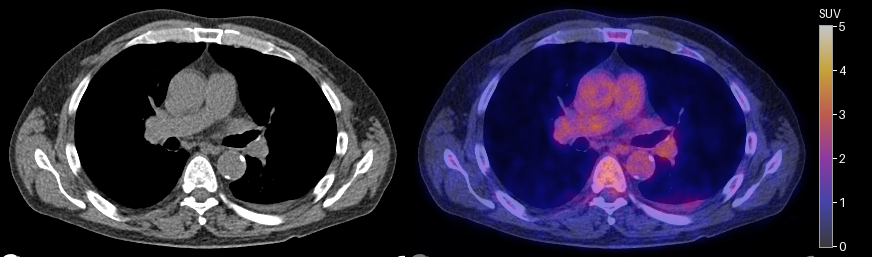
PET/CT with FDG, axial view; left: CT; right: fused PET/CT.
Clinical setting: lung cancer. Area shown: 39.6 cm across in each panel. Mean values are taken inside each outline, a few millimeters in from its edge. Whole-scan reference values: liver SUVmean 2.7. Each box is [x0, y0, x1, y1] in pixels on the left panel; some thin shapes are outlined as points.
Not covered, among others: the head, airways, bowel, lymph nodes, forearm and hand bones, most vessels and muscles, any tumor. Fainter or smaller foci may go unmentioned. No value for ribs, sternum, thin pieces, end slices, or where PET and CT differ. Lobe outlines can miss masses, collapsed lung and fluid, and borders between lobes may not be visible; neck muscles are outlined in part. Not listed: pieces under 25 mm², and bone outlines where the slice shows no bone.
Thoracic level.
The left lower lobe is at [230, 155, 326, 203], SUVmean 0.9, well below the liver. Right lower lobe, [87, 146, 187, 207], SUVmean 0.7, well below the liver. Left upper lobe [210, 45, 335, 168]: SUVmean 0.6, well below the liver. The right upper lobe is at [76, 43, 204, 170], SUVmean 0.5, well below the liver. The aorta is at [170, 72, 204, 107] and [217, 149, 246, 179], SUVmean 2.3, similar to the liver. The pulmonary artery is at [151, 72, 235, 139] and [253, 140, 267, 156], SUVmean 2.4, similar to the liver. Left deep back muscles, [208, 208, 243, 230], SUVmean 1.0. Right deep back muscles [159, 208, 196, 230]: SUVmean 0.9. Left scapula at outline 369,151 372,153 369,167 357,174 336,200 324,206 324,202 332,198 353,177 358,163. Right scapula: outline 37,150 47,157 58,174 63,190 70,197 81,201 84,207 71,201 61,191 55,175 38,165 35,159. The sternum is at [192, 28, 224, 43]. The vertebrae (parts of two levels) are at [184, 157, 216, 193] and [181, 197, 216, 213] and [199, 215, 204, 224], SUVmean 2.6. The right ribs are at [125, 35, 146, 47] and [70, 77, 87, 113] and [67, 146, 79, 174] and [88, 192, 118, 219]. Left ribs at [265, 42, 295, 61] and [322, 85, 340, 111] and [336, 132, 346, 154] and [314, 175, 332, 202] and [231, 205, 278, 224].